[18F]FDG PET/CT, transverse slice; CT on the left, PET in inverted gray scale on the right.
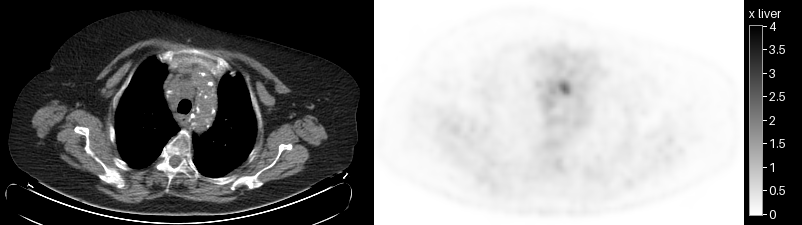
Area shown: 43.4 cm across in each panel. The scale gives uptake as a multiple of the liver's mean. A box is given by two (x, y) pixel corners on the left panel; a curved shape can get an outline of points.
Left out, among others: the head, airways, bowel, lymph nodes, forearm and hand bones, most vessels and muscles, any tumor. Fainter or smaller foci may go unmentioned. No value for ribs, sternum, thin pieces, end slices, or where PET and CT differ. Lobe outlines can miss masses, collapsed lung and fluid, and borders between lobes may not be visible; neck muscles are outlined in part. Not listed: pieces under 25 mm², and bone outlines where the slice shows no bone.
Chest.
On this slice:
- Left lower lobe: (196, 166)-(212, 176)
- Left upper lobe: (194, 75)-(255, 176); mean uptake 0.3 times the liver's
- Right upper lobe: (115, 58)-(178, 167); mean uptake 0.3 times the liver's
- Aorta: (194, 90)-(216, 129)
- Left deep back muscles: (173, 174)-(193, 189); mean uptake 0.3 times the liver's
- Right deep back muscles: (143, 171)-(166, 189); mean uptake 0.4 times the liver's
- Left scapula: outline (282, 144) (290, 145) (291, 148) (284, 149) (275, 162) (259, 174) (260, 185) (250, 187) (246, 183) (240, 182) (232, 187) (238, 178) (255, 174) (271, 164)
- Right scapula: outline (77, 126) (88, 129) (90, 147) (94, 154) (108, 166) (117, 169) (122, 175) (122, 185) (100, 177) (103, 168) (86, 150) (86, 137) (75, 131)
- Sternum: (168, 49)-(219, 70)
- Vertebrae (parts of two levels): (167, 133)-(189, 155) and outline (169, 152) (168, 165) (175, 169) (185, 160) (195, 179) (191, 179) (182, 171) (178, 171) (169, 180) (168, 172) (157, 167); mean uptake 0.8 times the liver's
- Right ribs: (113, 75)-(130, 105) and (110, 127)-(114, 142) and (116, 159)-(127, 169)
- Left ribs: (250, 90)-(261, 127) and (249, 150)-(256, 161) and outline (189, 158) (197, 172) (205, 178) (213, 179) (231, 176) (234, 178) (223, 184) (206, 182) (190, 167) (188, 162)
There is a focus of increased uptake in the chest, left of the midline (peak uptake 2.3 times the liver's mean), at (184, 81)-(196, 94).